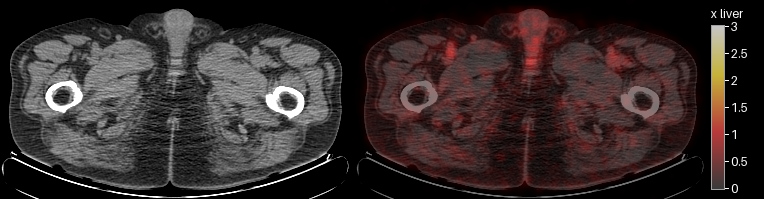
18F-FDG PET/CT, axial slice; left: CT; right: fused PET/CT.
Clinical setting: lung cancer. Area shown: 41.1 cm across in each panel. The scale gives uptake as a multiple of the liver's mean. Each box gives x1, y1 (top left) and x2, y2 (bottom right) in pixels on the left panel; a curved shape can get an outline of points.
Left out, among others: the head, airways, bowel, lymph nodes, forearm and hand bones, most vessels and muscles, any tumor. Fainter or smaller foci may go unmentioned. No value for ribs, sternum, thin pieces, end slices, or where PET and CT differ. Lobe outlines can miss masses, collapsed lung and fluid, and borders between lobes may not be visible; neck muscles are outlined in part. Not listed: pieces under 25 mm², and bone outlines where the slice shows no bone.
Level of the upper thighs, below the pelvic bones.
Structures:
Left gluteus maximus: x1=210 y1=130 x2=298 y2=171; mean uptake 0.2 times the liver's
Right gluteus maximus: x1=45 y1=127 x2=131 y2=169; mean uptake 0.3 times the liver's
Left femur: x1=266 y1=86 x2=303 y2=117; mean uptake 0.2 times the liver's
Right femur: x1=45 y1=80 x2=82 y2=112; mean uptake 0.2 times the liver's